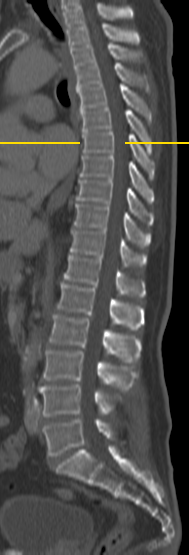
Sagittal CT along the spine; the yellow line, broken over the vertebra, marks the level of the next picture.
The line crosses the T7 vertebral body.
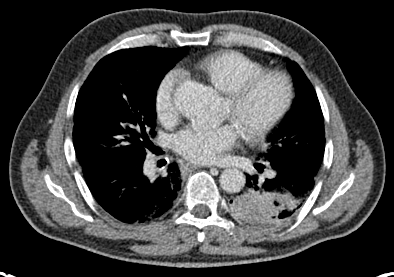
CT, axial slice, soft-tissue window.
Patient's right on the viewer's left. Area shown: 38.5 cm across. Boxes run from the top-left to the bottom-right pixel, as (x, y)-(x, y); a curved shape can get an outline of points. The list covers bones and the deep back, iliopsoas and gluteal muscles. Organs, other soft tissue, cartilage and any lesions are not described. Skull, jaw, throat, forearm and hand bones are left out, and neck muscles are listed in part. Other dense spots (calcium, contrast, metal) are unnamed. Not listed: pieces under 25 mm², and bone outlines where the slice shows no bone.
[{"structure": "part of T6", "location": "(198, 232)-(203, 241)"}, {"structure": "T7 vertebra", "location": "outline (198, 172) (204, 172) (214, 180) (218, 191) (215, 213) (234, 225) (231, 231) (217, 224) (198, 227) (189, 222) (175, 222) (185, 212) (196, 219) (206, 219) (212, 214) (212, 209) (204, 202) (191, 208) (187, 205) (190, 178)"}, {"structure": "left 4th rib", "location": "(267, 43)-(281, 53)"}, {"structure": "left 5th rib", "location": "(316, 88)-(328, 121)"}, {"structure": "left 6th rib", "location": "(324, 142)-(332, 168)"}, {"structure": "left 7th rib", "location": "(289, 183)-(320, 230)"}, {"structure": "right 4th rib", "location": "(107, 40)-(126, 53)"}, {"structure": "right 5th rib", "location": "(67, 86)-(77, 116)"}, {"structure": "right 6th rib", "location": "(65, 140)-(74, 165)"}, {"structure": "right 7th rib", "location": "(76, 174)-(97, 213)"}, {"structure": "sternum", "location": "(174, 32)-(210, 45)"}, {"structure": "left scapula", "location": "outline (351, 174) (353, 175) (351, 185) (325, 209) (314, 213) (314, 209) (326, 203)"}, {"structure": "right scapula", "location": "outline (46, 176) (61, 188) (65, 196) (81, 214) (89, 216) (91, 220) (77, 215) (65, 199) (55, 195) (46, 184)"}, {"structure": "left deep back muscles", "location": "(205, 228)-(241, 247)"}, {"structure": "right deep back muscles", "location": "(153, 225)-(195, 247)"}]